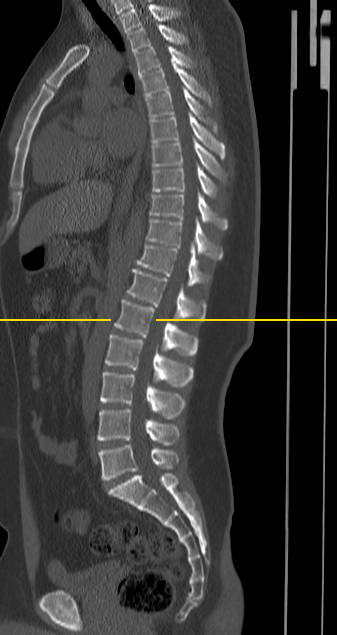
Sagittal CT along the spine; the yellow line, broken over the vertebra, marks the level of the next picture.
The line runs through the body of L1.
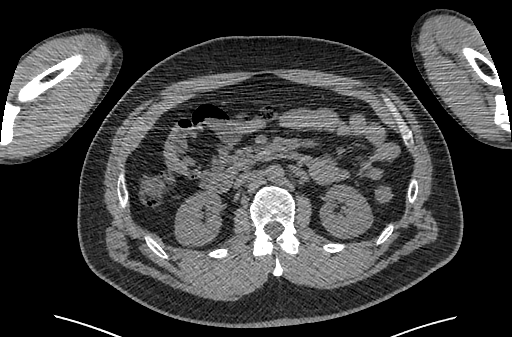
CT, axial slice, soft-tissue window.
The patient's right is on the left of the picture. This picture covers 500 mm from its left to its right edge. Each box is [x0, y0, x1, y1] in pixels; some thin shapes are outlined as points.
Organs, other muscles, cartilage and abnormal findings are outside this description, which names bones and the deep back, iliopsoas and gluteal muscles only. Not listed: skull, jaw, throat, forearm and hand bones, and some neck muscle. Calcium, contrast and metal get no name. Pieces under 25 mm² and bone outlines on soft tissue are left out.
On this slice:
- Part of T12: [263, 242, 271, 253] and [274, 260, 282, 275] and [281, 242, 288, 252]
- L1 vertebra: [251, 186, 299, 255]
- Left 9th rib: [405, 133, 411, 139]
- Left 10th rib: [409, 180, 417, 201]
- Left 11th rib: [377, 225, 393, 244]
- Left 12th rib: [324, 245, 342, 252]
- Right 10th rib: [118, 174, 126, 205]
- Right 11th rib: [144, 236, 166, 258]
- Right 12th rib: [209, 250, 225, 256]
- Left deep back muscles: [286, 245, 364, 286]
- Right deep back muscles: [188, 248, 270, 296]
- Left psoas: [298, 197, 308, 225]
- Right psoas: [235, 205, 248, 232]